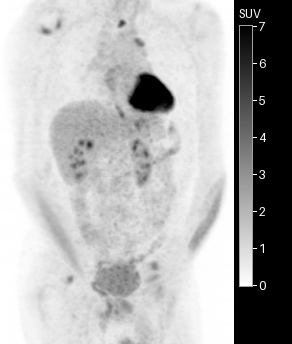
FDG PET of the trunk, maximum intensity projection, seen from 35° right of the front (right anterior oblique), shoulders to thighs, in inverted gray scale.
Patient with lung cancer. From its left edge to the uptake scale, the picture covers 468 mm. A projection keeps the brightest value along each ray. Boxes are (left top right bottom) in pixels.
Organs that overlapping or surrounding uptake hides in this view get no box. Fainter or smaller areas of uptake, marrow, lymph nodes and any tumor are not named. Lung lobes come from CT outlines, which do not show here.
| Structure | Location | Uptake |
|---|---|---|
| heart | (102 64 176 119) | peak over SUV 7, where the scale ends |
| liver | (48 99 165 186) | projected value about SUV 2.1 |
| left kidney | (125 130 156 189) | peak SUV 5.0 in this picture |
| right kidney | (62 131 100 186) | peak SUV 5.8 in this picture |
| urinary bladder | (93 260 141 299) | peak SUV 3.9 in this picture |
There is a focus of increased uptake in the left lung field, in or next to the left upper lobe (peak SUV 5.3 in this picture), at (117 20 126 27). There is a focus of increased uptake at the level of the chest, 18 cm right of the midline (peak SUV 4.0 in this picture), at (41 28 51 35). Focal uptake in the chest, left of the midline, at (133 37 145 47): peak SUV 3.8 in this picture. There is a focus of increased uptake at the level of the chest, 16 cm right of the midline (peak SUV 3.5 in this picture), at (55 20 61 29).